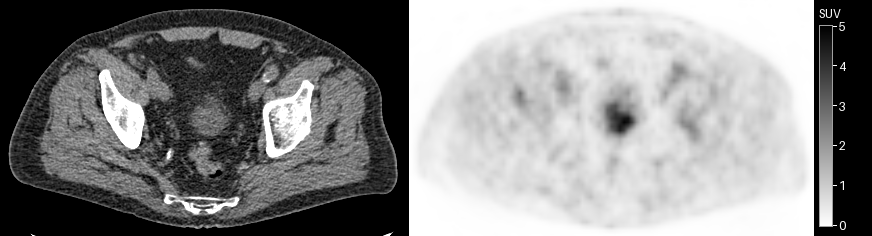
18F-FDG PET/CT, transverse slice; CT on the left, PET in inverted gray scale on the right.
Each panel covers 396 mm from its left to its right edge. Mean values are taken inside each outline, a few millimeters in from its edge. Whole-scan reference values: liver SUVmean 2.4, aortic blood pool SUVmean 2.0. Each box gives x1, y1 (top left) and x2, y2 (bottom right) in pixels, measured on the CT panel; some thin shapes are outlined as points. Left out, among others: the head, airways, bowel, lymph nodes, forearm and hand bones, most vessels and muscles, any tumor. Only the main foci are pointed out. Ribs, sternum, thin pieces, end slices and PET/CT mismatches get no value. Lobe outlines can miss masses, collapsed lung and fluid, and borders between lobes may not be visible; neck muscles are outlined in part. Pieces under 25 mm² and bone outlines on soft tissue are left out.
Pelvis.
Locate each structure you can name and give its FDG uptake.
Anatomy and uptake:
- Left external iliac artery: x1=263 y1=66 x2=278 y2=82
- Right external iliac artery: x1=147 y1=68 x2=157 y2=88
- Left external iliac vein: x1=249 y1=78 x2=265 y2=100
- Right external iliac vein: x1=153 y1=78 x2=169 y2=100
- Left gluteus maximus: outline 360,148 365,149 365,168 354,181 310,188 260,210 244,210 244,198 256,186 298,169 346,157; mean SUV 0.7
- Right gluteus maximus: outline 49,137 62,148 91,158 104,168 140,178 162,198 162,207 149,207 135,197 53,173 42,159 42,148; mean SUV 0.7
- Left gluteus medius: x1=313 y1=85 x2=362 y2=161; mean SUV 0.8
- Right gluteus medius: x1=50 y1=78 x2=92 y2=151; mean SUV 1.0
- Left gluteus minimus: outline 324,83 334,86 334,111 325,136 311,150 296,154 296,149 312,128; mean SUV 0.9
- Right gluteus minimus: x1=78 y1=71 x2=115 y2=141; mean SUV 1.0
- Left iliopsoas muscle: x1=267 y1=60 x2=322 y2=97; mean SUV 1.0
- Right iliopsoas muscle: x1=93 y1=52 x2=146 y2=102; mean SUV 1.0
- Left iliac bone and acetabulum: x1=263 y1=80 x2=312 y2=156; mean SUV 1.3
- Right iliac bone: x1=99 y1=71 x2=143 y2=148; mean SUV 1.3
- Sacrum: x1=164 y1=194 x2=238 y2=213; mean SUV 0.6
There is increased uptake at x1=206 y1=115 x2=221 y2=130 (SUV up to 4.9 here).